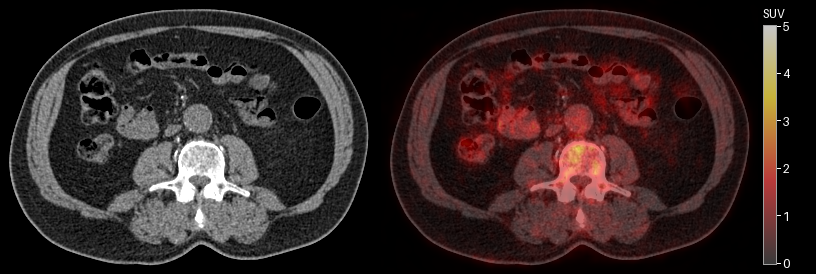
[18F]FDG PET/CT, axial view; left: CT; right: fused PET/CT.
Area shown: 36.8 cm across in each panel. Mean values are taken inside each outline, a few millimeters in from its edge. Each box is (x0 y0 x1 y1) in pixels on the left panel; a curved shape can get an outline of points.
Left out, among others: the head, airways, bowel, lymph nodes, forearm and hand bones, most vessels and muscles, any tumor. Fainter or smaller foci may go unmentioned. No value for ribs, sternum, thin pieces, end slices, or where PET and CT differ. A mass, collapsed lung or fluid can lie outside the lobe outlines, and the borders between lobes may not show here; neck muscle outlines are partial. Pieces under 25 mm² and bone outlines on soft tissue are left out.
Abdominal level.
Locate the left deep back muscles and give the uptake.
At (206 195 264 239); SUVmean 0.5.
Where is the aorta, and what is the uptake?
At (183 104 212 131); SUVmean 1.5.
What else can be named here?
Vertebrae (parts of two levels): outline 193,141 218,147 224,161 222,176 247,191 247,196 226,190 221,199 216,199 216,192 205,188 211,182 207,174 187,177 193,188 185,189 182,200 177,199 172,188 149,190 154,184 176,179 180,152 and (185 189 193 200) and (205 189 213 197) and (196 211 201 220); SUVmean 2.0
Right psoas: (136 143 172 183); SUVmean 0.6
Left psoas: (223 137 256 183); SUVmean 0.8
Right deep back muscles: (134 194 193 240); SUVmean 0.6
Inferior vena cava: (165 124 181 134)